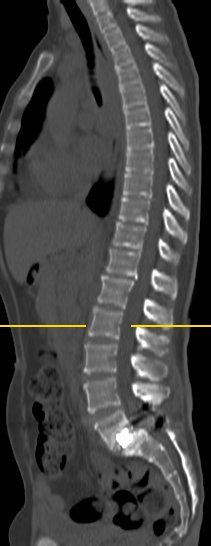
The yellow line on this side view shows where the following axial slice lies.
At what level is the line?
Level: L2.
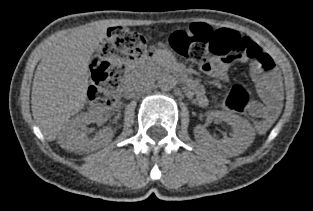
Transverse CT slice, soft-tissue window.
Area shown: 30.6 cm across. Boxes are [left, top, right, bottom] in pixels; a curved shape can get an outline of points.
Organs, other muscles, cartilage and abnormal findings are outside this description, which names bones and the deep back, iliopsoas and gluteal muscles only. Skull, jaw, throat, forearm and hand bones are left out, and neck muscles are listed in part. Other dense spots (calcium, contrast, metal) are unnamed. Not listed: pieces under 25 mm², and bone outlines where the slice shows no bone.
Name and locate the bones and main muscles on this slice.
[{"structure": "part of L1", "location": "[150, 166, 160, 178] and [142, 146, 147, 152]"}, {"structure": "L2", "location": "[118, 96, 190, 152]"}, {"structure": "left rib 11", "location": "[270, 129, 275, 138]"}, {"structure": "right rib 11", "location": "[33, 126, 41, 138]"}, {"structure": "left paraspinal muscles", "location": "[162, 149, 221, 185]"}, {"structure": "right paraspinal muscles", "location": "[85, 149, 149, 185]"}, {"structure": "left psoas muscle", "location": "[181, 106, 187, 136]"}, {"structure": "right psoas muscle", "location": "[124, 105, 134, 132]"}]